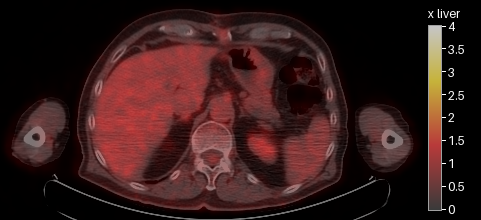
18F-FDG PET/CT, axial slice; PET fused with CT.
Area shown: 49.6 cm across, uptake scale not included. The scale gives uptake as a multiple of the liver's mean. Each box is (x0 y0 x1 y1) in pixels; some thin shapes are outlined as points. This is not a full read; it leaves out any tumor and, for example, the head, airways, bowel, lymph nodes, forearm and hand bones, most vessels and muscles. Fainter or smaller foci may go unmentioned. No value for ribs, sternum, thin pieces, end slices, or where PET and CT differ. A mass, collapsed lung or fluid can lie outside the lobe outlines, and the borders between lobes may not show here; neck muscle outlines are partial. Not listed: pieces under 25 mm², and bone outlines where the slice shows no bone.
Abdomen.
Left adrenal: (239 107 248 117). The right adrenal is at (173 114 188 123). The left kidney is at (248 135 275 163), about 1.2 x liver. The liver is at (96 45 219 178), here 1.1 times the whole liver's mean. Pancreas, (246 94 279 125), about 0.6 x liver. The spleen is at (283 116 328 182), about 0.8 x liver. Stomach with its contents, (228 47 274 95), about 0.6 x liver. Aorta, (208 100 232 120), about 0.9 x liver. IVC (174 100 200 115): about 0.9 x liver. Portal or splenic vein: (244 102 260 117). The left paraspinal muscles are at (218 174 266 200), about 0.4 x liver. The right paraspinal muscles are at (156 174 203 196), about 0.4 x liver. Left humerus, (382 129 402 148), about 0.2 x liver. Right humerus (24 126 44 146): about 0.2 x liver. Vertebrae (parts of two levels): (192 121 232 175) and (198 164 225 189). Right ribs: (112 47 124 61) and (95 80 101 95) and (89 115 93 128) and (95 150 105 166) and (170 171 179 179) and (130 183 146 189). Left ribs: (318 54 324 71) and (327 88 331 99) and (331 113 335 124) and (326 143 333 156) and (247 175 257 183) and (283 184 300 193).